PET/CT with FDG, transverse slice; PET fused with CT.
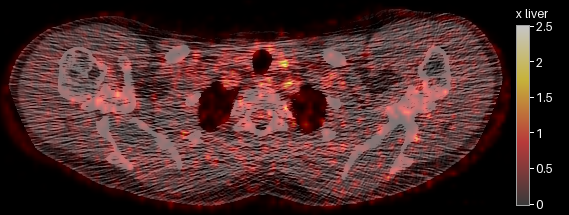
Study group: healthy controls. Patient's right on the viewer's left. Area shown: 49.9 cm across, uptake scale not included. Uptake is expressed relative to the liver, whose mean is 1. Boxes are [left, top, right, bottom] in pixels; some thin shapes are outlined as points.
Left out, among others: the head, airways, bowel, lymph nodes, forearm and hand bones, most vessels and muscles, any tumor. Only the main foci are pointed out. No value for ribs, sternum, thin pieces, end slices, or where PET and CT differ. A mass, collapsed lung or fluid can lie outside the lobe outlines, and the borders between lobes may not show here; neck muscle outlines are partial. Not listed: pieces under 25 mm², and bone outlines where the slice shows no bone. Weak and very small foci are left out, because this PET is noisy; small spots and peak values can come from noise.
Level of the thoracic inlet.
[{"structure": "left upper lobe", "location": "[297, 93, 323, 127]"}, {"structure": "right upper lobe", "location": "[203, 86, 231, 125]"}, {"structure": "left thyroid lobe", "location": "[267, 46, 284, 62]"}, {"structure": "right thyroid lobe", "location": "[239, 46, 260, 64]"}, {"structure": "left deep back muscles", "location": "[265, 132, 298, 162]", "uptake": "mean uptake 0.4 times the liver's"}, {"structure": "right deep back muscles", "location": "[223, 132, 256, 164]", "uptake": "mean uptake 0.4 times the liver's"}, {"structure": "left clavicle", "location": "[321, 49, 346, 66]", "uptake": "mean uptake 0.3 times the liver's"}, {"structure": "right clavicle", "location": "[165, 45, 189, 64]", "uptake": "mean uptake 0.2 times the liver's"}, {"structure": "left humerus", "location": "[417, 46, 451, 101]", "uptake": "mean uptake 0.2 times the liver's"}, {"structure": "right humerus", "location": "[57, 47, 106, 103]", "uptake": "mean uptake 0.2 times the liver's"}, {"structure": "left scapula", "location": "outline 411,84 417,85 424,96 436,103 430,111 414,117 417,138 405,150 412,158 411,163 389,172 403,140 400,132 394,130 374,147 360,153 343,178 342,167 353,148 370,139 388,122 379,108 384,99 401,97", "uptake": "mean uptake 0.5 times the liver's"}, {"structure": "right scapula", "location": "outline 120,57 125,57 129,63 135,98 128,116 168,138 180,157 179,167 152,139 156,136 141,131 145,130 137,124 118,118 112,121 111,133 116,147 133,167 125,168 107,159 111,145 96,130 102,114 97,110 86,111 80,104 103,83 116,90 123,86", "uptake": "mean uptake 0.5 times the liver's"}, {"structure": "vertebrae (parts of two levels)", "location": "[243, 84, 279, 107] and outline 251,106 256,108 249,114 254,128 264,131 268,127 273,117 270,109 286,123 287,130 273,128 264,134 257,134 252,130 233,130 233,126", "uptake": "mean uptake 0.6 times the liver's"}, {"structure": "right ribs", "location": "[185, 94, 199, 105] and [231, 101, 242, 115] and [188, 131, 204, 142]"}, {"structure": "left ribs", "location": "[327, 97, 339, 108] and [279, 102, 291, 117] and [322, 129, 333, 140]"}]